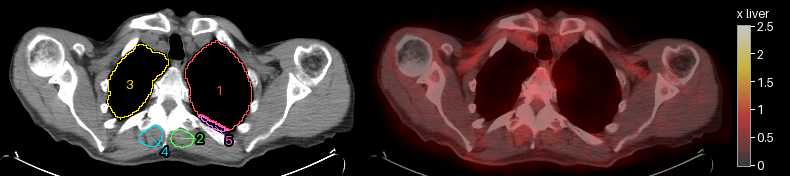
18F-FDG PET/CT, transverse slice; CT on the left, PET fused with CT on the right.
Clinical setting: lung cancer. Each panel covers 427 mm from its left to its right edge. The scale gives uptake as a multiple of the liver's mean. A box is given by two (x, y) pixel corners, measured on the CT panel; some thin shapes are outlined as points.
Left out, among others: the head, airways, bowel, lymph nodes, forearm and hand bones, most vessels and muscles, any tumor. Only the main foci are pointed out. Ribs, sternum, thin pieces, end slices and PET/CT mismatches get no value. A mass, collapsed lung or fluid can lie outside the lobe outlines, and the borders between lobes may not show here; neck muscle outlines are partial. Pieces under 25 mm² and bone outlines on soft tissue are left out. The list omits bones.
Chest.
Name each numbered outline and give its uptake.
1: upper lobe of the left lung, about 0.2 x liver
2: left paraspinal muscles, about 0.5 x liver
3: upper lobe of the right lung, about 0.2 x liver
4: right paraspinal muscles, about 0.6 x liver
5: lower lobe of the left lung